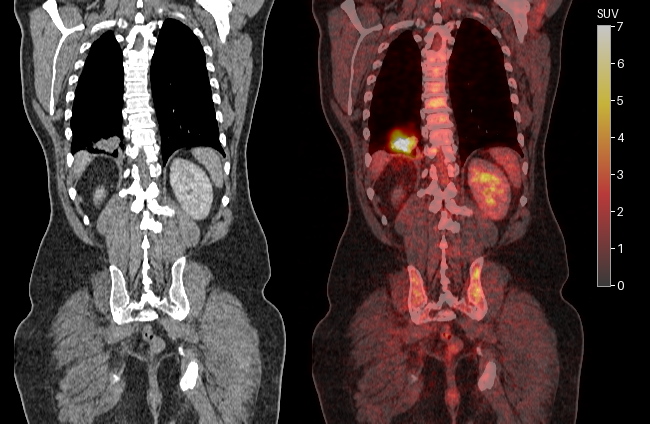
FDG PET/CT, coronal view; left: CT; right: fused PET/CT.
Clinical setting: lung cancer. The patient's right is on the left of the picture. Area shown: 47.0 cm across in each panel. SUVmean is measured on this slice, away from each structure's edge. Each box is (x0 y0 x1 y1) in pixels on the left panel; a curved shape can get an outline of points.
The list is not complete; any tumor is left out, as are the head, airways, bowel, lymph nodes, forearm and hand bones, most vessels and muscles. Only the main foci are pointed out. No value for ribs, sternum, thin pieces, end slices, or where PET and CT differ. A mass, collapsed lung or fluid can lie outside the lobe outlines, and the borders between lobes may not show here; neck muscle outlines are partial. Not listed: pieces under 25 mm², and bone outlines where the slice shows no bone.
The plane lies in the back part of the trunk.
Left kidney (170 159 212 219): SUVmean 2.6. Right kidney: (94 188 104 203). The liver is at (74 152 89 173), SUVmean 2.0. The left lower lobe is at (150 32 223 164), SUVmean 0.3. Right lower lobe (70 66 122 153): SUVmean 0.4. Left upper lobe, (160 19 202 50), SUVmean 0.4. The right upper lobe is at (84 32 121 70), SUVmean 0.4. The spleen is at (192 148 222 187), SUVmean 2.0. The left deep back muscles are at (151 220 184 282) and (143 0 160 20), SUVmean 1.0. Right deep back muscles, (106 203 141 297) and (117 0 134 27), SUVmean 1.0. The left gluteus maximus is at (202 289 256 423), SUVmean 0.7. The right gluteus maximus is at (54 289 119 423), SUVmean 0.8. Left gluteus medius, (183 261 211 307), SUVmean 1.0. The right gluteus medius is at (93 268 109 303), SUVmean 1.2. Left ilium, (169 257 189 320), SUVmean 2.9. Left ischium (180 360 197 389): SUVmean 1.3. Left hip bone at (179 347 183 354). The right ilium is at (110 265 128 322), SUVmean 2.6. The right ischium is at (113 375 117 380). Sacrum, (118 291 176 324), SUVmean 1.9. Left humerus: (229 0 233 1). Left scapula (197 0 231 42): SUVmean 1.1. Right scapula, outline 47,0 54,0 55,2 55,7 58,13 58,16 61,22 63,24 63,25 65,26 66,28 73,28 74,26 78,26 79,24 82,24 83,26 82,29 77,29 76,31 75,29 74,31 72,31 71,33 69,34 69,35 66,35 65,36 65,37 63,39 58,49 58,52 56,54 56,57 55,58 55,65 54,66 54,68 55,70 54,71 54,76 53,77 53,83 52,84 52,89 51,90 51,95 52,96 52,100 53,101 53,106 52,107 53,109 53,112 52,113 50,113 50,99 51,98 51,84 52,83 52,71 53,70 53,64 54,63 54,56 57,50 57,47 60,42 60,39 61,38 61,34 60,33 60,30 58,29 56,24 53,22 49,13 47,12 45,8 43,8 43,4 44,4 45,2 47,1, SUVmean 0.7. Vertebrae (parts of 17 levels) (137 0 142 7) and (135 13 142 22) and (119 19 126 27) and (129 21 156 35) and (126 36 134 46) and (142 36 150 52) and (127 51 147 67) and (126 68 146 82) and (124 83 148 97) and (124 98 151 112) and (127 113 154 128) and (131 129 155 143) and (131 146 137 158) and (143 146 156 160) and (131 165 138 179) and (150 165 155 175) and outline 133,182 136,182 136,187 142,189 143,193 146,192 152,182 155,184 158,194 150,199 151,209 149,201 143,198 142,207 136,211 136,195 128,192 123,196 119,194 122,189 126,191 130,188 and (153 199 172 215) and (131 201 135 211) and (141 212 155 232) and (157 221 160 232) and (142 235 148 254) and (142 255 148 271) and (143 272 150 290): SUVmean 2.4. Right ribs at outline 106,21 111,21 112,23 114,23 109,27 100,27 99,29 96,29 93,33 91,33 92,28 96,24 105,23 and (115 36 123 42) and (80 43 89 52) and (123 49 128 57) and (75 60 83 68) and (123 62 126 70) and (70 75 76 83) and (66 92 73 102) and (65 111 70 119) and (123 111 126 117) and (124 128 129 138) and (65 129 70 138) and (126 144 130 155) and (68 154 72 166) and (124 171 128 177) and (70 188 75 198) and (84 216 88 222). Left ribs at (177 15 182 18) and (157 21 161 27) and (193 28 202 37) and (150 36 155 44) and (204 47 211 55) and (149 49 152 57) and (206 64 213 70) and (210 79 217 87) and (212 94 219 104) and (216 113 222 123) and (220 133 224 145) and (155 144 158 151) and (224 163 228 173) and (156 163 159 173) and (223 195 228 205).
Increased uptake in or close to the left kidney lies at (182 173 199 181) and (188 199 194 202); highest among them: peak SUV 5.1 in this picture.
A focus of increased uptake lies in the right lung field, in or next to the right lower lobe, at (91 129 117 155); peak above SUV 7, the top of the scale.